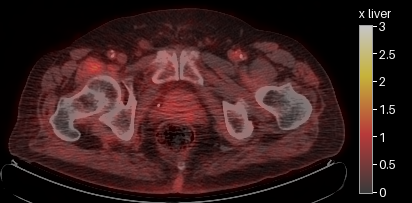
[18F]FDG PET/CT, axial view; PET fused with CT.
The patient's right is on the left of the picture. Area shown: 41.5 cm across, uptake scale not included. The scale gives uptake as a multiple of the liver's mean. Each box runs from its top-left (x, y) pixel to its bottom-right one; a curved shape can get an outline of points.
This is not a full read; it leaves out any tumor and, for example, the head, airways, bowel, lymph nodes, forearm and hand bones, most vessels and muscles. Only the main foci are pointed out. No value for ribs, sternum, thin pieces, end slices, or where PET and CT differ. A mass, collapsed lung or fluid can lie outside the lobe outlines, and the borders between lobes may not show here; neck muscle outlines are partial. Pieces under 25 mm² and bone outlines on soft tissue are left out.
The slice passes through the pelvis.
[{"structure": "left femoral artery", "location": "(240, 54) to (245, 58)"}, {"structure": "right femoral artery", "location": "(107, 50) to (114, 57)"}, {"structure": "left femoral vein", "location": "(230, 53) to (235, 58)"}, {"structure": "right femoral vein", "location": "(117, 53) to (126, 63)"}, {"structure": "left gluteus maximus", "location": "(198, 132) to (311, 175)", "uptake": "about 0.4 x liver"}, {"structure": "right gluteus maximus", "location": "(43, 140) to (159, 179)", "uptake": "about 0.4 x liver"}, {"structure": "left iliopsoas muscle", "location": "(250, 59) to (275, 80)", "uptake": "about 0.3 x liver"}, {"structure": "right iliopsoas muscle", "location": "(77, 58) to (105, 77)", "uptake": "about 0.9 x liver"}, {"structure": "left ischium", "location": "(223, 101) to (252, 139)", "uptake": "about 0.3 x liver"}, {"structure": "left pubis", "location": "(180, 50) to (202, 84)", "uptake": "about 0.4 x liver"}, {"structure": "right acetabulum and ischium", "location": "(99, 85) to (135, 140)", "uptake": "about 0.3 x liver"}, {"structure": "right pubis", "location": "(152, 51) to (177, 83)", "uptake": "about 0.5 x liver"}, {"structure": "coccyx or lowest sacrum", "location": "(179, 165) to (183, 169)"}, {"structure": "left femur", "location": "(255, 83) to (311, 129)", "uptake": "about 0.1 x liver"}, {"structure": "right femur", "location": "(50, 75) to (121, 141)", "uptake": "about 0.2 x liver"}]